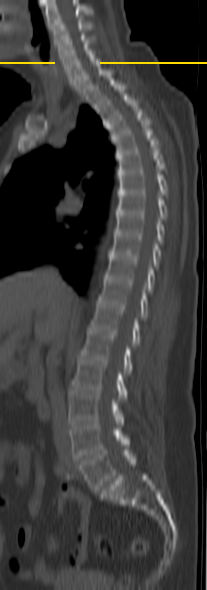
Sagittal CT along the spine; the yellow line, broken over the vertebra, marks the level of the next picture.
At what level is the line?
The line runs through the body of C5.
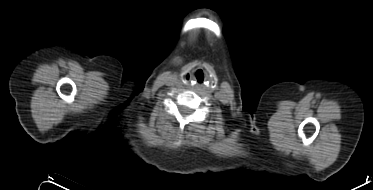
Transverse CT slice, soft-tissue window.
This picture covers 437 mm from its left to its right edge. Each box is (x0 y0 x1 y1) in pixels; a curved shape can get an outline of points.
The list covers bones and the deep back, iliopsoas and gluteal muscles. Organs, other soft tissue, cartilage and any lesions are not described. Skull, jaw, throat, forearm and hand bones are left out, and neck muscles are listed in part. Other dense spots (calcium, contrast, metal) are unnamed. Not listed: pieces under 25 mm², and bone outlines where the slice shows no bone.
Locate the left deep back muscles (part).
At (186 124 207 144).
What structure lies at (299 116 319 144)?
Left humerus.
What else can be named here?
Right humerus: (57 77 75 102)
C5 vertebra: (170 90 208 104)
Part of C6: outline 166,99 170,99 182,118 204,107 207,112 202,120 189,120 181,129 176,116 167,111 164,103
Right deep back muscles (part): (156 118 173 138)